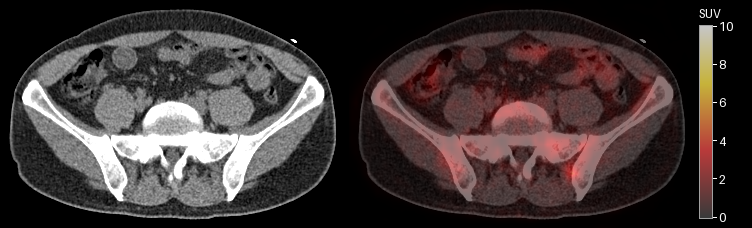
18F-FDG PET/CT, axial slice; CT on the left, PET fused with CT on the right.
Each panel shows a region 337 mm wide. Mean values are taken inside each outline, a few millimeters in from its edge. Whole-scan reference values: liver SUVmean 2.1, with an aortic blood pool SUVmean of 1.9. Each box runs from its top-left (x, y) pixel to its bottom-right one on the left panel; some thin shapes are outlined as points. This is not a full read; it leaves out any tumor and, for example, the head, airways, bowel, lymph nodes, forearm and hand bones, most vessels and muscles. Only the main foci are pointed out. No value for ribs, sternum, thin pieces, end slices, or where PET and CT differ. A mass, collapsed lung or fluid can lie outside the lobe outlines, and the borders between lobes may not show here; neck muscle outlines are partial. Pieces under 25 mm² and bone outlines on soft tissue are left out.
The slice passes through the pelvis.
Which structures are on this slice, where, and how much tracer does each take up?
Left iliac artery at (197, 90) to (206, 99). The right iliac artery is at (135, 88) to (145, 98). Left iliac vein: (184, 97) to (206, 113). Right iliac vein at (134, 97) to (146, 112). Left paraspinal muscles, (180, 170) to (220, 204), mean SUV 0.7. Right paraspinal muscles (129, 165) to (168, 203): mean SUV 0.6. Right gluteus maximus at (87, 182) to (99, 189). The left gluteus medius is at outline (309, 110) (317, 111) (316, 119) (290, 155) (270, 172) (257, 178) (249, 176) (250, 165) (264, 143), mean SUV 0.5. Right gluteus medius outline (29, 110) (42, 114) (85, 147) (99, 165) (99, 176) (87, 175) (53, 152) (30, 121): mean SUV 0.8. Left iliopsoas muscle (207, 90) to (296, 132): mean SUV 0.8. Right iliopsoas muscle (61, 88) to (133, 133): mean SUV 0.8. Left iliac bone outline (310, 75) (323, 87) (323, 98) (258, 145) (247, 164) (240, 189) (232, 200) (228, 200) (224, 167) (238, 146) (239, 138) (257, 135) (286, 115): mean SUV 1.2. The right iliac bone is at outline (32, 79) (38, 82) (52, 106) (78, 129) (99, 138) (108, 136) (112, 152) (126, 176) (121, 200) (105, 184) (101, 167) (89, 147) (22, 101) (22, 93), mean SUV 1.3. Sacrum (112, 130) to (237, 178): mean SUV 1.7. Vertebra at (144, 102) to (197, 123).